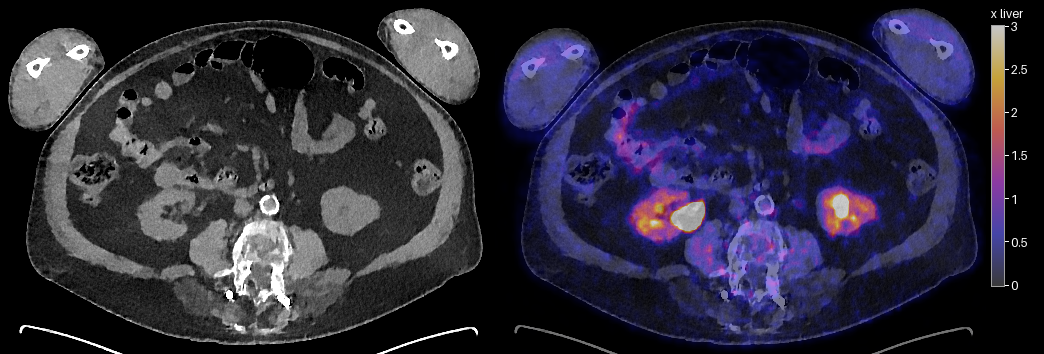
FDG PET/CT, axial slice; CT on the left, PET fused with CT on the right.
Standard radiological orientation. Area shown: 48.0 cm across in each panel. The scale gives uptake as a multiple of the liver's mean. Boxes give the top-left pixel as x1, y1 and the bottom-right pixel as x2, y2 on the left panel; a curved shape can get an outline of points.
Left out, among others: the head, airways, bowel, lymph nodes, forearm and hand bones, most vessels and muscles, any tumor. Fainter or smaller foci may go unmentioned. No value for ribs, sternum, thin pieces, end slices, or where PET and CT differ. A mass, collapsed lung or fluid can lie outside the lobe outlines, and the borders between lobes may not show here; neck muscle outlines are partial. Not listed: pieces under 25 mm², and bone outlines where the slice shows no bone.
Abdominal level.
On this slice:
Left kidney: x1=321 y1=188 x2=378 y2=233; mean uptake 2.5 times the liver's
Right kidney: x1=138 y1=189 x2=194 y2=239; mean uptake 1.7 times the liver's
Aorta: x1=259 y1=195 x2=278 y2=213; mean uptake 0.7 times the liver's
Inferior vena cava: x1=233 y1=200 x2=252 y2=214; mean uptake 0.5 times the liver's
Left deep back muscles: x1=268 y1=284 x2=336 y2=325; mean uptake 0.2 times the liver's
Right deep back muscles: x1=178 y1=286 x2=253 y2=323; mean uptake 0.2 times the liver's
Left psoas: x1=291 y1=227 x2=324 y2=274; mean uptake 0.6 times the liver's
Right psoas: x1=192 y1=223 x2=227 y2=269; mean uptake 0.8 times the liver's
Vertebrae (parts of two levels): x1=210 y1=221 x2=288 y2=291 and x1=263 y1=283 x2=274 y2=296; mean uptake 0.6 times the liver's
Increased uptake in or close to the left kidney lies at x1=332 y1=193 x2=353 y2=228 and x1=355 y1=214 x2=362 y2=223; highest among them: peak above 3 times the liver's mean, the top of the scale. Increased uptake in or close to the right kidney lies at x1=144 y1=216 x2=166 y2=232, x1=159 y1=204 x2=168 y2=212 and x1=175 y1=200 x2=209 y2=231; brightest of these: peak above 3 times the liver's mean, the top of the scale.